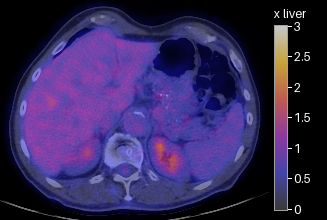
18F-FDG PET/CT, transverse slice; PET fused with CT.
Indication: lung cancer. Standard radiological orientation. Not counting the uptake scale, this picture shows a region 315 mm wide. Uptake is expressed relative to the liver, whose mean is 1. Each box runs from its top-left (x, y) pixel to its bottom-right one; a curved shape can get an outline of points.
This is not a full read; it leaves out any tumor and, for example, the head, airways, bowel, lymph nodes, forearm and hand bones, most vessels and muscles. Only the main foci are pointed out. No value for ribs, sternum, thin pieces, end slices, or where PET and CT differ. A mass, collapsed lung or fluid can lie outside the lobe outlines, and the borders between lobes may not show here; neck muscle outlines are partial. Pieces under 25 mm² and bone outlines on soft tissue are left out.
Abdomen.
Right adrenal at (95, 128) to (106, 135). Left kidney, (149, 137) to (187, 177), about 1.2 x liver. Right kidney (66, 140) to (100, 175): about 1.0 x liver. Liver, (25, 32) to (160, 175), here 1.0 times the whole liver's mean. Lower lobe of the right lung: (67, 30) to (85, 44). Pancreas, (162, 110) to (205, 138) and (149, 77) to (166, 90), about 0.7 x liver. Spleen (184, 103) to (243, 179): about 0.8 x liver. Stomach with its contents, (150, 37) to (198, 118) and (157, 113) to (167, 122), about 0.4 x liver. Aorta (124, 112) to (149, 135): about 0.8 x liver. IVC (99, 110) to (120, 127): about 0.8 x liver. The left paraspinal muscles are at (131, 182) to (183, 203), about 0.3 x liver. Right paraspinal muscles (70, 183) to (122, 201): about 0.4 x liver. Vertebra at (105, 139) to (142, 168) and outline (138, 170) (140, 177) (129, 182) (128, 194) (130, 199) (125, 199) (126, 188) (124, 184) (114, 178) (116, 175) (127, 178). Right ribs at (52, 42) to (64, 54) and (32, 68) to (40, 80) and (20, 101) to (25, 114) and (21, 139) to (28, 156) and (89, 174) to (103, 183) and (46, 178) to (60, 186). Left ribs at (236, 66) to (241, 71) and (244, 90) to (249, 99) and (247, 113) to (251, 124) and (235, 146) to (243, 160) and (148, 170) to (157, 180) and (195, 181) to (211, 189).